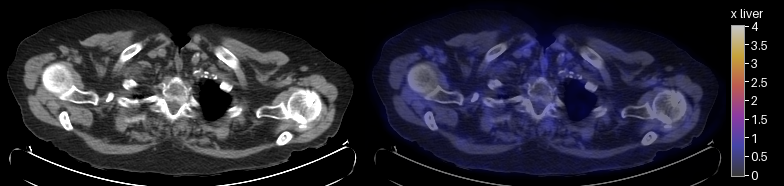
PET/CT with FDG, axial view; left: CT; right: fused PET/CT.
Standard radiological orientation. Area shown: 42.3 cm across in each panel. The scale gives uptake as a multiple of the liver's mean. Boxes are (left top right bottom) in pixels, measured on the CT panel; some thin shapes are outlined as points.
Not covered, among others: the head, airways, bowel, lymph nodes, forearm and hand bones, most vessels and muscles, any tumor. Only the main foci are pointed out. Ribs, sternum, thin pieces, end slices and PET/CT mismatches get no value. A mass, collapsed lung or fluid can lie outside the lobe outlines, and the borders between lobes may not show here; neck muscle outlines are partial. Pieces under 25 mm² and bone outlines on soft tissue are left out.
Lower neck and top of the chest.
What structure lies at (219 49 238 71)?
Left clavicle.
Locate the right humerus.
At (42 63 73 96).
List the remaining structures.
Right clavicle: (120 45 139 63)
Right paraspinal muscles: (144 113 166 135)
Upper lobe of the left lung: (201 85 227 118)
Left ribs: (220 83 231 91) and (191 97 201 107) and (227 107 240 117)
Vertebrae (parts of two levels): (162 79 187 100) and (150 99 196 118)
Left scapula: (257 102 290 118) and (277 132 292 144)
Right scapula: (60 86 98 104) and (59 112 71 128)
Left paraspinal muscles: (174 117 198 136)
Left humerus: (285 90 321 121)
Right ribs: (123 80 136 89) and (119 95 158 106)